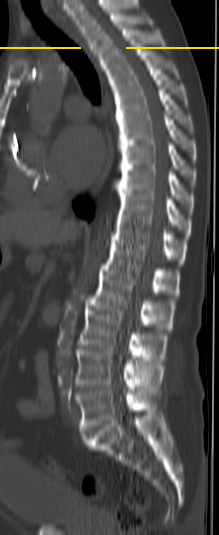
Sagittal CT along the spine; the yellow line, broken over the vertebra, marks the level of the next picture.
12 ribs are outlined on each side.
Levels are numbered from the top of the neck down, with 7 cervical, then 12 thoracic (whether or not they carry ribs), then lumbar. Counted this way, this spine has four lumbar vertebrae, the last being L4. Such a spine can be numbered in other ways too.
The line crosses the T3 vertebral body.
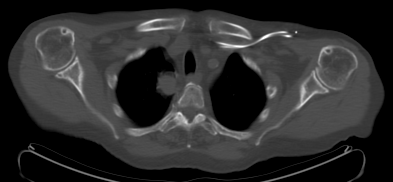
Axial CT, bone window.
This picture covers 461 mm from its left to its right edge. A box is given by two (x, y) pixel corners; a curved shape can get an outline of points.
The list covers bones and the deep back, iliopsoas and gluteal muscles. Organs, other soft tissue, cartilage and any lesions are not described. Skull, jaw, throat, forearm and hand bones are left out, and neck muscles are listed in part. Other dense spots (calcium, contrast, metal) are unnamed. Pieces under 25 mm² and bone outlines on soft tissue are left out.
Part of T2: (187, 82)-(199, 88). The T3 vertebra is at (178, 87)-(203, 108) and (183, 122)-(197, 132). Part of T4: (162, 112)-(186, 131) and (193, 113)-(216, 134). Left rib 1: (243, 56)-(259, 73). Left rib 2 at (266, 86)-(276, 98). Left rib 3: (259, 109)-(268, 121). The left rib 4 is at outline (210, 119) (231, 131) (241, 133) (250, 132) (251, 134) (247, 138) (239, 139) (220, 133). The right rib 1 is at (126, 48)-(144, 61). The right rib 2 is at (108, 75)-(116, 88). Right rib 3 at (113, 105)-(123, 117). Right rib 4: outline (170, 112) (171, 117) (160, 129) (140, 135) (130, 134) (126, 130) (153, 126). Left clavicle: (210, 21)-(251, 39). Right clavicle at (137, 18)-(184, 31). Left humerus at (314, 45)-(357, 89). The right humerus is at (35, 26)-(75, 71). Left scapula at outline (312, 69) (328, 91) (310, 99) (290, 121) (266, 133) (257, 144) (261, 133) (296, 104) (299, 82). Right scapula at outline (76, 56) (86, 71) (83, 90) (87, 99) (114, 126) (117, 137) (109, 125) (89, 108) (81, 95) (65, 79) (56, 75) (56, 72) (66, 67). Left paraspinal muscles: (193, 129)-(215, 146). Right paraspinal muscles at (159, 129)-(184, 147).